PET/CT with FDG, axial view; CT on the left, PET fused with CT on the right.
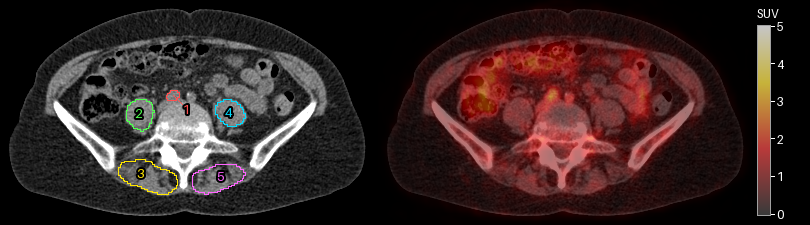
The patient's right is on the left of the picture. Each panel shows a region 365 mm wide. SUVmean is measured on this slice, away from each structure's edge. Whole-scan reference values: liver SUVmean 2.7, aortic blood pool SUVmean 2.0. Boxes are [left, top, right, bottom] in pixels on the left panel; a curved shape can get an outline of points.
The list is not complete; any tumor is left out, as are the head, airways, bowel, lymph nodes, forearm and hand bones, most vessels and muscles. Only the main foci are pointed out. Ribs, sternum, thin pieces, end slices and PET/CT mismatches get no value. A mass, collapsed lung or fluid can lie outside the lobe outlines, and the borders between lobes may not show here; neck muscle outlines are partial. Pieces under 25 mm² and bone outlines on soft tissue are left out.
Level of the iliac crests.
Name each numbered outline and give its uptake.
1: right common iliac artery
2: right psoas, SUVmean about 1.0
3: right deep back muscles, SUVmean about 0.8
4: left psoas, SUVmean about 0.9
5: left deep back muscles, SUVmean about 0.7
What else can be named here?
Left common iliac artery: [187, 92, 196, 101]
Left iliac vein: [173, 99, 182, 103]
Right iliac vein: [158, 101, 169, 111]
Left ilium: outline 312,99 316,99 316,106 302,126 274,150 259,171 250,168 253,147 291,121; SUVmean about 1.2
Right ilium: outline 53,99 86,129 116,149 111,171 100,165 89,147 56,115; SUVmean about 1.1
Vertebra: outline 162,122 189,125 204,122 211,135 232,144 236,150 208,153 187,174 186,186 182,188 179,171 164,165 159,151 134,150 155,134; SUVmean about 1.4